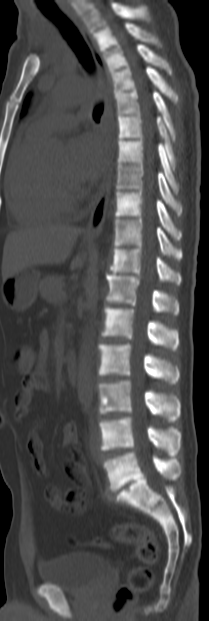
Sagittal CT following the curve of the spine, bone window.
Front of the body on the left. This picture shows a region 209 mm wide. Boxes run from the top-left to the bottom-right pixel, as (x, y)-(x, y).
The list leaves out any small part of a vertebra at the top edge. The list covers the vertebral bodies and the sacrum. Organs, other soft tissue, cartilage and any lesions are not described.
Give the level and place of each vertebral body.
The C7 vertebra is at (73, 0)-(89, 12) (cut by the top edge). T1 at (84, 12)-(103, 28). The T2 vertebra is at (98, 30)-(114, 47). The T3 vertebra is at (105, 49)-(124, 68). The T4 vertebra is at (113, 70)-(133, 92). T5: (117, 93)-(139, 113). T6 at (118, 117)-(142, 137). T7: (120, 141)-(142, 161). T8: (117, 168)-(143, 188). T9 at (117, 195)-(142, 215). T10 at (115, 222)-(142, 245). T11 at (114, 249)-(140, 272). T12: (109, 276)-(138, 302). The L1 vertebra is at (105, 309)-(133, 335). The L2 vertebra is at (101, 345)-(130, 374). L3: (101, 381)-(131, 410). L4: (101, 417)-(133, 448). L5: (105, 453)-(140, 488). The sacrum and coccyx are at (117, 477)-(191, 611).